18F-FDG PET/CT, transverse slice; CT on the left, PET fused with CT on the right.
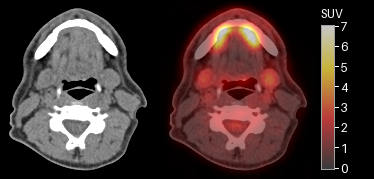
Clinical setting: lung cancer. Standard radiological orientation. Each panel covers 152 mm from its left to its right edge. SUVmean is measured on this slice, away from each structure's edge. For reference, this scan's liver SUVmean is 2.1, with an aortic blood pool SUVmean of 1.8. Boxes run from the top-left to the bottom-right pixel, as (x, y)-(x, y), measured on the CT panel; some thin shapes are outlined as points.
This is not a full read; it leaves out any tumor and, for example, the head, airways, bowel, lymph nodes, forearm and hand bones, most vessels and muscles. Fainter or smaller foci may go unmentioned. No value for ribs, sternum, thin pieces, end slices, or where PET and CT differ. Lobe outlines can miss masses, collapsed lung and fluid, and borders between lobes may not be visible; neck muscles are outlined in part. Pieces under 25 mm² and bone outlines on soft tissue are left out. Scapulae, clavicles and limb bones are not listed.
Level of the middle cervical spine.
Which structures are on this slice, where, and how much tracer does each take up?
On this slice:
Cervical vertebra: (51, 105)-(107, 149); SUVmean 2.0
There is a focus of increased uptake at the level of the middle of the neck, over 4 cm in front of the spine, near the midline (peak above SUV 7, the top of the scale), at (52, 23)-(100, 50). There is a focus of increased uptake at the level of the middle of the neck, left of the midline, in front of the spine (peak SUV 3.4 in this picture), at (105, 74)-(113, 84).